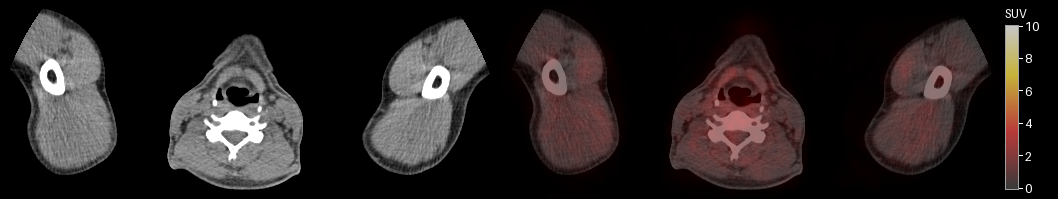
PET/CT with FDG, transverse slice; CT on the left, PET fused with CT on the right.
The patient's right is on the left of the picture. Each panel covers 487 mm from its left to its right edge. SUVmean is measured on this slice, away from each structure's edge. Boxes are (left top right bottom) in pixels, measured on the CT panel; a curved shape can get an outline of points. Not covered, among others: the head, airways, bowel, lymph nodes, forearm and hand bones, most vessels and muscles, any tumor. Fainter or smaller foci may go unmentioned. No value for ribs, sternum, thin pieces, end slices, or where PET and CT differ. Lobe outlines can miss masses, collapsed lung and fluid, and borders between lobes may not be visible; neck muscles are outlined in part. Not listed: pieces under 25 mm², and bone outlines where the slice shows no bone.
Level of the middle cervical spine.
On this slice:
- Left humerus: (422 65 449 98); SUVmean 0.9
- Right humerus: (40 58 64 94); SUVmean 0.8
- Cervical vertebra: (205 111 265 159); SUVmean 1.9